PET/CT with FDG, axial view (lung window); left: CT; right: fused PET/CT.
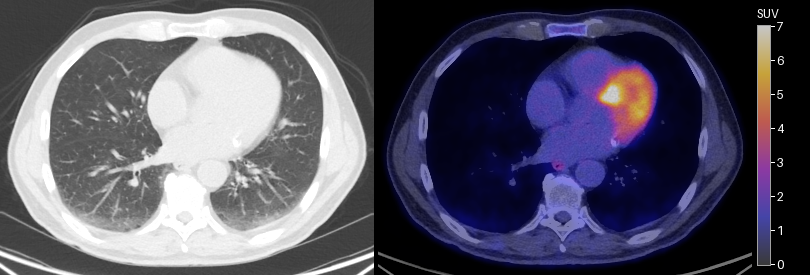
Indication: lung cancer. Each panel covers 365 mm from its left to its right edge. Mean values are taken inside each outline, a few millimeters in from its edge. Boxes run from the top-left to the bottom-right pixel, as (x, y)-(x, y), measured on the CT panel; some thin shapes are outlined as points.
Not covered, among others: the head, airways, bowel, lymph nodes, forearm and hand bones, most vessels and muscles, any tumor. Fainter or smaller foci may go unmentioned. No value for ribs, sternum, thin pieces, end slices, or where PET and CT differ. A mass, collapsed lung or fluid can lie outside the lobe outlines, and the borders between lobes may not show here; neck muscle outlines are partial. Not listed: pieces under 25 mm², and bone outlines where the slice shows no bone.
The slice passes through the chest.
Anatomy and uptake:
Left lower lobe: (209, 150)-(313, 231); SUVmean about 0.7
Right lower lobe: (49, 133)-(173, 232); SUVmean about 0.6
Right middle lobe: (49, 36)-(196, 152); SUVmean about 0.4
Left upper lobe: (222, 33)-(322, 178); SUVmean about 0.4
Myocardium: outline (257, 65) (275, 73) (280, 85) (280, 102) (266, 131) (258, 138) (244, 142) (240, 135) (254, 128) (265, 114) (269, 102) (267, 84) (257, 78) (231, 102) (216, 96) (249, 67); SUVmean about 4.7
Left atrium: (165, 121)-(236, 160); SUVmean about 1.5
Right atrium: (146, 75)-(187, 127); SUVmean about 1.5
Left ventricle: (212, 79)-(268, 134); SUVmean about 3.8
Right ventricle: (186, 47)-(250, 94); SUVmean about 1.7
Aorta: (197, 159)-(227, 187) and (192, 101)-(208, 118); SUVmean about 1.4
Left deep back muscles: (190, 231)-(234, 252); SUVmean about 0.9
Right deep back muscles: (140, 230)-(179, 251); SUVmean about 0.8
Sternum: (167, 22)-(209, 36)
Vertebrae (parts of two levels): (168, 178)-(197, 189) and (188, 210)-(203, 224) and (165, 214)-(181, 224) and (164, 222)-(204, 239)
Right ribs: (57, 51)-(81, 77) and (40, 113)-(49, 140) and (43, 165)-(54, 192) and (139, 205)-(167, 233) and (64, 215)-(102, 242)
Left ribs: (308, 56)-(327, 88) and (320, 131)-(328, 158) and (301, 184)-(317, 211) and (202, 207)-(224, 233) and (248, 232)-(279, 243)